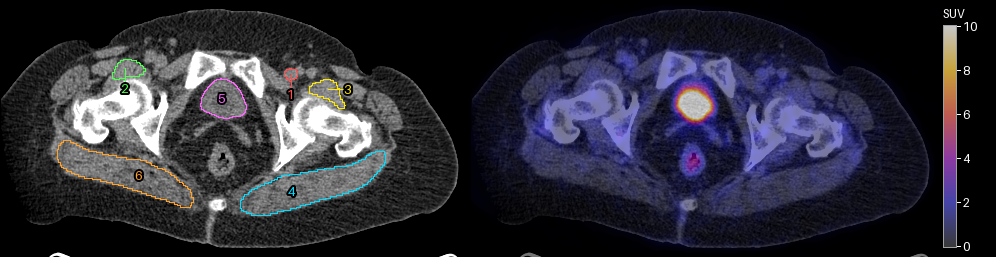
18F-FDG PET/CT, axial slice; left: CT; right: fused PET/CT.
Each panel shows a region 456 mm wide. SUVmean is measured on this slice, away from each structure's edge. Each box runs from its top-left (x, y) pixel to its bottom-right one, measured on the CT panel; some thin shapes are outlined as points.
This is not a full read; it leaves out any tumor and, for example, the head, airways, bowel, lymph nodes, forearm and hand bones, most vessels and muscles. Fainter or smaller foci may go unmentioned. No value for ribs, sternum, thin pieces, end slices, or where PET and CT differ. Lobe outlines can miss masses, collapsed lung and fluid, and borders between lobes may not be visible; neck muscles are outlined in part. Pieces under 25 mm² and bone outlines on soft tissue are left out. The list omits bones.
Pelvic level.
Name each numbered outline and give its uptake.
1: left femoral vein
2: right iliopsoas muscle, mean SUV 1.0
3: left iliopsoas muscle, mean SUV 1.1
4: left gluteus maximus, mean SUV 0.7
5: bladder, peak above the display maximum of SUV 10
6: right gluteus maximus, mean SUV 0.7
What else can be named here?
Left femoral artery: (308, 68) to (316, 78)
Right femoral artery: (144, 51) to (154, 61)
Right femoral vein: (155, 55) to (165, 65)
Further areas of uptake in the abdomen or pelvis: (219, 156) to (226, 164); SUV up to 4.6 here.